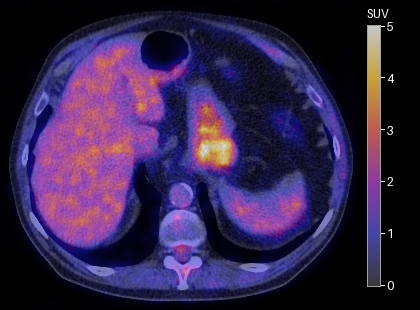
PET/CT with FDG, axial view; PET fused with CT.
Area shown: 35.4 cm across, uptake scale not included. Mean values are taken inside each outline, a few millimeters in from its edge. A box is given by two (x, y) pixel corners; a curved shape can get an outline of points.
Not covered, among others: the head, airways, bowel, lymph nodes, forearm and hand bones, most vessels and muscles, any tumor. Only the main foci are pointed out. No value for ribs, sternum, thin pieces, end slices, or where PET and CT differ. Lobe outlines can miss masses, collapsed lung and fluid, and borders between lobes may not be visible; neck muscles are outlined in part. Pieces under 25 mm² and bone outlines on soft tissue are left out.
Lower chest and upper abdomen.
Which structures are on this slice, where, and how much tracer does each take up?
Liver (31, 31)-(164, 246): SUVmean about 2.2. The left lower lobe is at outline (199, 185) (203, 185) (218, 235) (233, 247) (269, 253) (281, 250) (312, 232) (294, 249) (275, 260) (231, 260) (211, 243) (199, 201). Right lower lobe, outline (142, 168) (147, 183) (160, 194) (157, 238) (152, 249) (141, 260) (118, 266) (91, 264) (65, 249) (62, 244) (77, 250) (98, 251) (124, 240) (144, 212) (144, 199) (136, 186) and (31, 107)-(50, 144) and (27, 154)-(32, 170), SUVmean about 0.3. Spleen, (219, 171)-(304, 233), SUVmean about 1.7. The stomach is at (185, 79)-(237, 166) and (139, 30)-(192, 81), SUVmean about 2.0; within 1 cm of its outline or inside it: peak over SUV 5, where the scale ends. The aorta is at (168, 182)-(192, 206), SUVmean about 1.4. Inferior vena cava at (133, 144)-(152, 155). The left deep back muscles are at (190, 264)-(250, 287), SUVmean about 0.9. Right deep back muscles (121, 265)-(177, 287): SUVmean about 0.9. Vertebrae (parts of two levels): (162, 210)-(198, 226) and (164, 256)-(172, 264) and (191, 256)-(201, 263) and outline (171, 261) (181, 265) (190, 261) (200, 264) (200, 266) (191, 267) (187, 271) (187, 287) (184, 289) (178, 287) (179, 274) (176, 270) (165, 266). Right ribs at (34, 95)-(47, 113) and (22, 144)-(27, 163) and (30, 211)-(46, 236) and (87, 265)-(112, 275). Left ribs at (307, 85)-(321, 104) and (333, 136)-(338, 156) and (315, 210)-(332, 235) and (242, 264)-(269, 270).